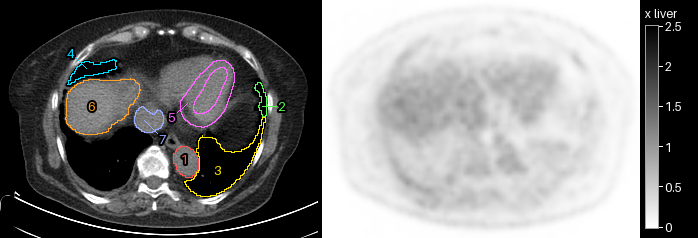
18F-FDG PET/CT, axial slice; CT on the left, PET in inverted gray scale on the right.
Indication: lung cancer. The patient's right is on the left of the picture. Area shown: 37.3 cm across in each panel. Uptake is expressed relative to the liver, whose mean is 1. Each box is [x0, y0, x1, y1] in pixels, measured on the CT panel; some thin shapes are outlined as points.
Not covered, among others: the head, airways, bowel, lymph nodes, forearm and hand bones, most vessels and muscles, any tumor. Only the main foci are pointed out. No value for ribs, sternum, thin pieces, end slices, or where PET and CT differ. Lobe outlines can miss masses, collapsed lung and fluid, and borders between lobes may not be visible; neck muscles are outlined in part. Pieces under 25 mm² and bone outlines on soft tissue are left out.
Level of the lung bases and upper abdomen.
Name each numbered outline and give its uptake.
1: aorta, about 0.7 x liver
2: upper lobe of the left lung
3: lower lobe of the left lung, about 0.4 x liver
4: middle lobe of the right lung
5: heart muscle, about 0.6 x liver
6: liver, mean uptake on this slice 0.9 times the whole liver's mean
7: IVC
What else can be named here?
Lower lobe of the right lung: [65, 129, 151, 177]; about 0.4 x liver
Right atrium: [142, 93, 164, 107]
Left ventricle: [194, 68, 226, 112]
Right ventricle: [151, 56, 212, 102]; about 0.6 x liver
Left paraspinal muscles: [158, 197, 196, 213]; about 0.4 x liver
Right paraspinal muscles: [113, 195, 150, 211]; about 0.5 x liver
Vertebrae (parts of two levels): [139, 148, 167, 178] and [138, 185, 178, 199] and [152, 202, 155, 209]
Right ribs: [72, 50, 86, 65] and [52, 92, 56, 108] and [57, 138, 64, 160] and [82, 192, 109, 203]
Left ribs: [246, 58, 257, 69] and [268, 94, 271, 112] and [253, 142, 263, 165] and [198, 193, 227, 203]